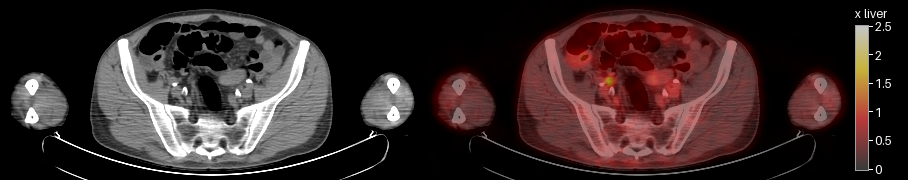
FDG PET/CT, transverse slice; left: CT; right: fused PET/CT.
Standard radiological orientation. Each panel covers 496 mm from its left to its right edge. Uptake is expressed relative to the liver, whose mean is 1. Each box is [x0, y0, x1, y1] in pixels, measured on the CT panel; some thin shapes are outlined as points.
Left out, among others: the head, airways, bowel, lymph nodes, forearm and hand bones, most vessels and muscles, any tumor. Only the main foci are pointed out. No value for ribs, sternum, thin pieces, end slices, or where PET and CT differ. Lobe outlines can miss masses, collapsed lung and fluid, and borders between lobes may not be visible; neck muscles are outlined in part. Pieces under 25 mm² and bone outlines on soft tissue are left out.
The slice passes through the pelvis.
On this slice:
Left iliac artery: [246, 80, 252, 87]
Right iliac artery: [171, 78, 178, 85]
Left iliac vein: [240, 87, 251, 98]
Right iliac vein: [171, 87, 181, 96]
Left deep back muscles: [218, 155, 232, 162]
Right deep back muscles: [188, 153, 205, 161]
Left gluteus maximus: outline 308,123 312,125 312,130 301,142 260,160 250,160 265,142; mean uptake 0.4 times the liver's
Right gluteus maximus: outline 112,124 121,125 149,140 167,154 168,160 162,161 118,139 111,131; mean uptake 0.3 times the liver's
Left gluteus medius: outline 319,60 326,70 325,95 319,111 265,136 269,125 281,111 311,85; mean uptake 0.3 times the liver's
Right gluteus medius: outline 102,63 109,66 120,93 148,118 155,136 145,135 110,117 103,109 97,83 98,70; mean uptake 0.4 times the liver's
Left gluteus minimus: outline 309,51 314,55 315,65 308,87 295,99 282,104 299,83; mean uptake 0.3 times the liver's
Right gluteus minimus: outline 114,52 117,54 122,76 139,102 132,100 118,88 113,74 112,55
Left iliopsoas: [254, 48, 297, 100]; mean uptake 0.3 times the liver's
Right iliopsoas: [133, 59, 169, 101]; mean uptake 0.4 times the liver's
Left ilium: outline 302,41 307,41 309,45 299,81 277,103 252,150 247,153 240,152 245,147 256,105 277,94 287,84; mean uptake 0.5 times the liver's
Right ilium: outline 122,39 127,41 137,85 144,93 166,106 164,112 183,153 179,156 166,149 147,105 126,81 117,44; mean uptake 0.5 times the liver's
Sacrum: [166, 106, 255, 158]; mean uptake 0.4 times the liver's